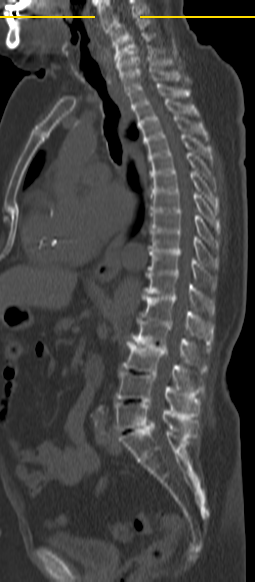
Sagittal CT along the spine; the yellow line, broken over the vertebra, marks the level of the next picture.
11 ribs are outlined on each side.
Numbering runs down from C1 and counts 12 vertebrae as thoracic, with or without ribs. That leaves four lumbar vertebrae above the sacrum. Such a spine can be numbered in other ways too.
The slice is at C2.
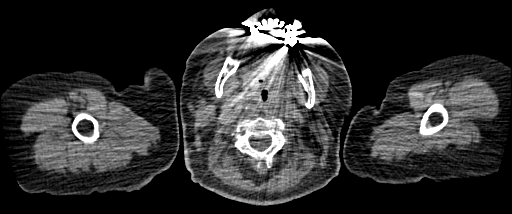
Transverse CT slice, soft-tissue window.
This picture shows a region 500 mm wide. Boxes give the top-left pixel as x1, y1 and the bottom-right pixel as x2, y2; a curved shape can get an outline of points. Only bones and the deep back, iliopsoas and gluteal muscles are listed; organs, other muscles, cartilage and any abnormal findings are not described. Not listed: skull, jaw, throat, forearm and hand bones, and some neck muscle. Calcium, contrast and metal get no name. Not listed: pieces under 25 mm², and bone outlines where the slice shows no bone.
[{"structure": "C2 vertebra", "location": "x1=235 y1=119 x2=284 y2=167"}, {"structure": "left humerus", "location": "x1=420 y1=103 x2=447 y2=135"}, {"structure": "right humerus", "location": "x1=72 y1=113 x2=98 y2=143"}]